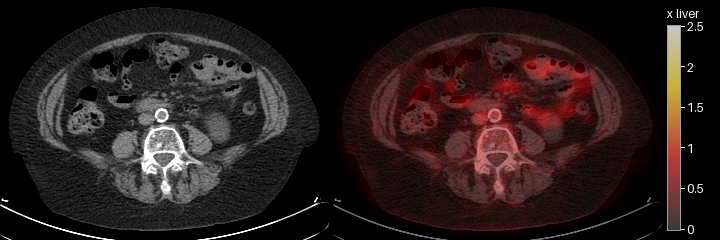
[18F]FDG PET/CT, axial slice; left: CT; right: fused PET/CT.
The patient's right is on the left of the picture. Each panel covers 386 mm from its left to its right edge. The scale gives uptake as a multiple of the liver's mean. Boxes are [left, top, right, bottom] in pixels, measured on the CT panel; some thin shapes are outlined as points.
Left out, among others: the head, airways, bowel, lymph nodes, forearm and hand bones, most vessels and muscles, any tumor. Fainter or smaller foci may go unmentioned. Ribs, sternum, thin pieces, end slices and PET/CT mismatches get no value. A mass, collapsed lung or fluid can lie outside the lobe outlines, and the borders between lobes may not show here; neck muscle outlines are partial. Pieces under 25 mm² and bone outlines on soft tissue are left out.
Abdominal level.
| Structure | Location | Uptake |
|---|---|---|
| aorta | [154, 108, 167, 121] | - |
| IVC | [139, 113, 153, 124] | - |
| left paraspinal muscles | [171, 166, 218, 201] | about 0.3 x liver |
| right paraspinal muscles | [114, 171, 159, 201] | about 0.2 x liver |
| left psoas muscle | [188, 127, 210, 153] | about 0.3 x liver |
| right psoas muscle | [113, 132, 137, 158] | about 0.3 x liver |
| vertebrae (parts of two levels) | [133, 127, 200, 174] and [172, 165, 180, 171] and [147, 166, 156, 173] and [161, 181, 169, 193] | about 0.5 x liver |